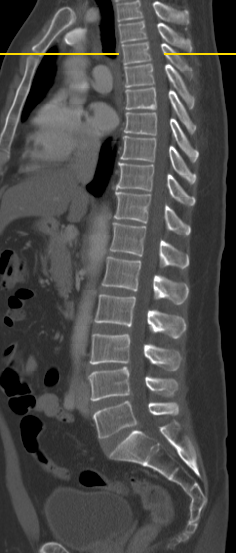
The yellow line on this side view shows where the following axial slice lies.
Level: T5.
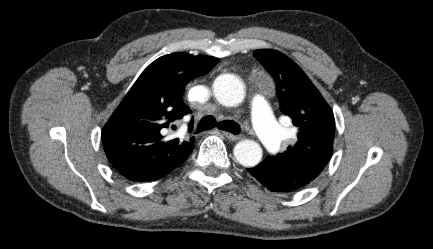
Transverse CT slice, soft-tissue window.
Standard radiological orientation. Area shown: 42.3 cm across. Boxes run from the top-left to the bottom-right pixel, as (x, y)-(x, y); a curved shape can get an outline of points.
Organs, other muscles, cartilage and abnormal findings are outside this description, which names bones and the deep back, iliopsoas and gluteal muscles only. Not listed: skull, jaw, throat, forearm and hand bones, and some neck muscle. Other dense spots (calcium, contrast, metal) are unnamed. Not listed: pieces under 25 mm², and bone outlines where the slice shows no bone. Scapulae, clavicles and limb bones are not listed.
[{"structure": "T5", "location": "(198, 137)-(228, 166) and (191, 172)-(231, 191)"}, {"structure": "left rib 3", "location": "(334, 106)-(344, 133)"}, {"structure": "left rib 4", "location": "(329, 150)-(341, 174)"}, {"structure": "left rib 5", "location": "(283, 189)-(316, 205)"}, {"structure": "right rib 2", "location": "(126, 47)-(168, 91)"}, {"structure": "right rib 3", "location": "(92, 127)-(100, 149)"}, {"structure": "right rib 4", "location": "(98, 164)-(113, 182)"}, {"structure": "right rib 5", "location": "(128, 181)-(156, 196)"}, {"structure": "sternum", "location": "(206, 40)-(232, 56)"}, {"structure": "left paraspinal muscles", "location": "(215, 186)-(256, 214)"}, {"structure": "right paraspinal muscles", "location": "(168, 181)-(205, 208)"}]